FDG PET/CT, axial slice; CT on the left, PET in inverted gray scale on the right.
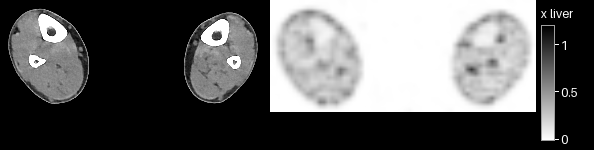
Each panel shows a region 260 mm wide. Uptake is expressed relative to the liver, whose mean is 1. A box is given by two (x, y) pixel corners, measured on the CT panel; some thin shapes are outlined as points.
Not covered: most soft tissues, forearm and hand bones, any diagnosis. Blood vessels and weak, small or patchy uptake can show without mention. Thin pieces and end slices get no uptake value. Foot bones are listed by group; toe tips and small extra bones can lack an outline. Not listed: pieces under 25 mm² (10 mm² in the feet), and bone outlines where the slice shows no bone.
Lower legs.
Outlined structures:
Left fibula: (227, 55)-(241, 69)
Right fibula: (29, 55)-(45, 68)
Left tibia: (201, 18)-(229, 46); mean uptake 0.1 times the liver's
Right tibia: (38, 13)-(66, 43); mean uptake 0.1 times the liver's